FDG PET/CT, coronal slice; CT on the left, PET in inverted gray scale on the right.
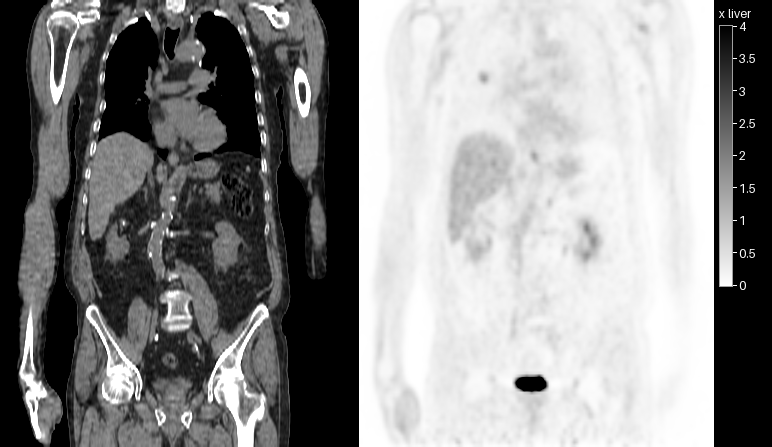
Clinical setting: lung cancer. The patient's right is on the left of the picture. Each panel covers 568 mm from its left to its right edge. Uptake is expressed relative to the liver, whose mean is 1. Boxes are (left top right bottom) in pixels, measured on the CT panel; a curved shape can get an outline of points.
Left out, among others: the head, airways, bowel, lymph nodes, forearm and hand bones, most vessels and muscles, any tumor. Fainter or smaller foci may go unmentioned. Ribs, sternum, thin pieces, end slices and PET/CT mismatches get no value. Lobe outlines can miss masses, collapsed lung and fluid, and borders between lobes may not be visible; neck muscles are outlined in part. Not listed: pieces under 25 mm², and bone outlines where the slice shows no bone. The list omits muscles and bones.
The plane lies in the middle of the trunk.
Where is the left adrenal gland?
At (186 191 192 208).
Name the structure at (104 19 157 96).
Right upper lobe, mean uptake 0.3 times the liver's.
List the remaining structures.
Aorta: outline 171,184 176,184 176,187 173,194 175,197 173,212 171,213 168,230 163,234 161,241 161,258 164,268 162,271 156,271 152,265 148,244 152,228 162,215 and (178 41 204 62); mean uptake 0.8 times the liver's
Right kidney: (106 222 129 258); mean uptake 1.0 times the liver's
Liver: (88 131 153 240) and (157 166 162 180); here 1.0 times the whole liver's mean
Pulmonary artery: (158 81 185 93) and (189 69 209 87); mean uptake 0.7 times the liver's
Portal and splenic vein: (200 188 203 193)
Left iliac vein: (188 331 199 343)
Right middle lobe: (104 91 148 115); mean uptake 0.3 times the liver's
Right lower lobe: (99 113 150 140) and (157 150 166 158); mean uptake 0.2 times the liver's
Left kidney: (212 222 241 268); mean uptake 1.2 times the liver's
Urinary bladder: (154 378 191 393); peak above 4 times the liver's mean, the top of the scale
Right atrium: (154 119 174 143); mean uptake 0.8 times the liver's
Left atrium: (162 97 201 140); mean uptake 0.8 times the liver's
Right iliac vein: (149 309 157 343)
Inferior vena cava: (156 134 169 146)
Left ventricle: (194 119 217 143); mean uptake 0.8 times the liver's
Left upper lobe: (196 13 254 108); mean uptake 0.3 times the liver's
Left lower lobe: (215 94 260 155) and (195 153 209 158); mean uptake 0.2 times the liver's
Myocardium: outline 206,109 211,109 211,112 221,119 226,128 226,137 216,149 210,149 209,152 198,152 197,149 193,149 192,141 195,144 212,144 216,140 218,133 216,125 203,118; mean uptake 0.5 times the liver's
Stomach: (188 159 219 180); mean uptake 0.8 times the liver's
Pancreas: (205 184 221 202); mean uptake 0.5 times the liver's
Right adrenal gland: (143 175 151 199)
There is a focus of increased uptake in the right lung field, in or next to the right upper lobe (peak uptake 1.5 times the liver's mean), at (123 75 126 80).